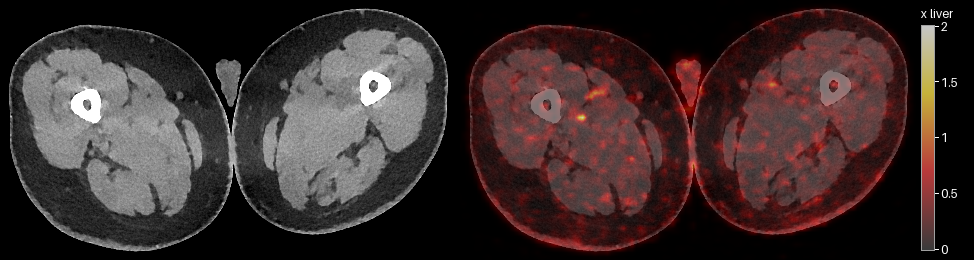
PET/CT with FDG, axial slice; left: CT; right: fused PET/CT.
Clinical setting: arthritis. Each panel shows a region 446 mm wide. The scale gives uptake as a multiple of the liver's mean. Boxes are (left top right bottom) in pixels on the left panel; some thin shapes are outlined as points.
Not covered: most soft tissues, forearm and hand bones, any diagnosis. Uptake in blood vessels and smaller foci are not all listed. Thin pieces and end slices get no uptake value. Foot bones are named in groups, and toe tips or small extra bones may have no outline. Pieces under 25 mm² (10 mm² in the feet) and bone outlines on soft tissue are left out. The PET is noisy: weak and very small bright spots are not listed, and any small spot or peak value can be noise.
Thighs.
Left femur (360 70 391 104): mean uptake 0.2 times the liver's. The right femur is at (70 87 101 121), mean uptake 0.2 times the liver's.